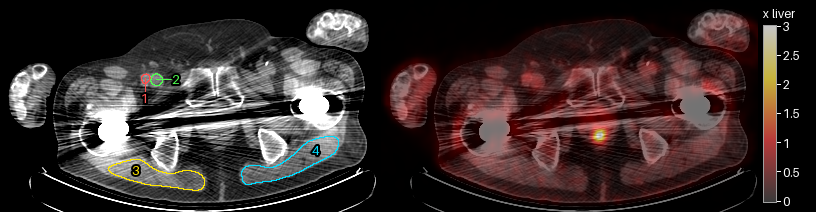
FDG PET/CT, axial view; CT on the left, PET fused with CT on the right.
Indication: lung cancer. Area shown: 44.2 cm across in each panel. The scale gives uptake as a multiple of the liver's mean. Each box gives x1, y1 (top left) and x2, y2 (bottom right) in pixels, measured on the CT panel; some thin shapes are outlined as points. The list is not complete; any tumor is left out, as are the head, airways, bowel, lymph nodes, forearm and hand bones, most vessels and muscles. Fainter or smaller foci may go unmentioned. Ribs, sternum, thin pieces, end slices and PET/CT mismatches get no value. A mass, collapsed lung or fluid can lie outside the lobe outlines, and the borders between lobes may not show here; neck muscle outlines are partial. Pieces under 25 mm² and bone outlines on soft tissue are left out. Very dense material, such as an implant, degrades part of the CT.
The slice passes through the pelvis.
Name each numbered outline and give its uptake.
1: right femoral artery
2: right femoral vein
3: right gluteus maximus, mean uptake 0.3 times the liver's
4: left gluteus maximus, mean uptake 0.3 times the liver's
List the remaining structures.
Left femoral artery: x1=268 y1=63 x2=273 y2=71
Left femoral vein: x1=260 y1=67 x2=266 y2=73
Left hip bone: x1=258 y1=126 x2=286 y2=164; mean uptake 0.4 times the liver's
Left pubic bone: x1=215 y1=67 x2=243 y2=104; mean uptake 0.4 times the liver's
Right hip bone: x1=151 y1=130 x2=177 y2=170; mean uptake 0.5 times the liver's
Right pubic bone: x1=182 y1=68 x2=213 y2=89; mean uptake 0.5 times the liver's
Left femur: x1=297 y1=92 x2=342 y2=129; mean uptake 0.0 times the liver's
Right femur: x1=85 y1=108 x2=128 y2=156 and x1=73 y1=129 x2=86 y2=140 and x1=80 y1=121 x2=87 y2=124; mean uptake 0.2 times the liver's
There is increased uptake outside the named organs at x1=214 y1=130 x2=222 y2=139 (peak over 3 x liver, where the scale ends).